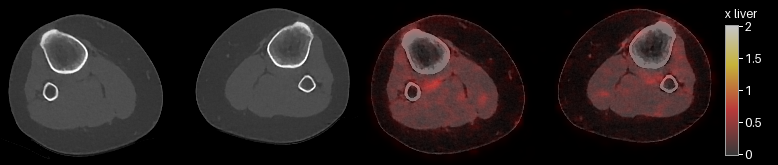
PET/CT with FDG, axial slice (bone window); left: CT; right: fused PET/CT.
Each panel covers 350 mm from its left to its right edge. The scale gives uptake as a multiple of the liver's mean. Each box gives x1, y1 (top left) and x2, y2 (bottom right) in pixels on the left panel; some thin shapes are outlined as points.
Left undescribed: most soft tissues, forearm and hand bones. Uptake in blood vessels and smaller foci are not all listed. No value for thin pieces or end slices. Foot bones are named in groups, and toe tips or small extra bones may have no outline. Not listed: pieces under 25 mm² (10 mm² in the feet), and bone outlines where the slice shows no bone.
The slice passes through the lower legs.
Outlined structures:
- Left fibula: x1=299 y1=75 x2=315 y2=92
- Right fibula: x1=42 y1=83 x2=58 y2=100
- Left tibia: x1=268 y1=21 x2=313 y2=68; mean uptake 0.1 times the liver's
- Right tibia: x1=39 y1=29 x2=87 y2=74; mean uptake 0.1 times the liver's